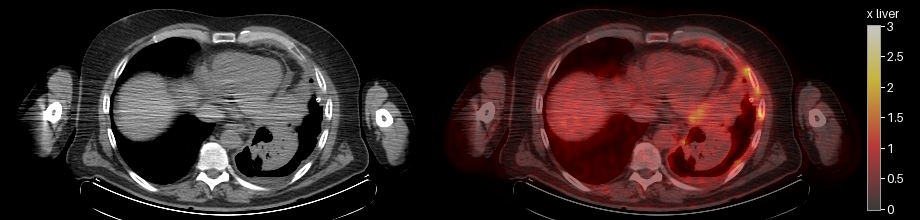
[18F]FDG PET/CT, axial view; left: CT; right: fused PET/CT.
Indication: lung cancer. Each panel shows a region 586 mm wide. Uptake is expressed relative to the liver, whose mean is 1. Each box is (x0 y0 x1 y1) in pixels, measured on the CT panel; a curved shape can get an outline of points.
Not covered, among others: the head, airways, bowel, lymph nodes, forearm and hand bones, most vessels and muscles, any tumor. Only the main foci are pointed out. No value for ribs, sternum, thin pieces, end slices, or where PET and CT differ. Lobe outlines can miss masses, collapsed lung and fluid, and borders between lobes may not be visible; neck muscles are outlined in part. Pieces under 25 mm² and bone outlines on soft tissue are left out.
Level of the lung bases and upper abdomen.
Liver, (116 74 197 128), mean uptake on this slice 0.9 times the whole liver's mean. Left lower lobe, outline 313,98 322,109 322,113 316,141 310,153 284,176 254,175 250,177 241,172 236,163 236,156 247,146 252,160 254,161 257,156 261,159 261,171 275,170 289,162 299,145 296,128 309,113 308,103 and (252 127 272 145), mean uptake 0.5 times the liver's. Right lower lobe, (111 117 214 184) and (111 97 112 108), mean uptake 0.5 times the liver's. The right middle lobe is at (121 38 198 77), mean uptake 0.3 times the liver's. The myocardium is at outline 265,58 275,59 281,64 282,82 262,109 254,113 245,113 233,103 232,89 253,65, mean uptake 0.6 times the liver's. Right atrium at (196 79 221 106). The left ventricle is at (241 63 279 104), mean uptake 0.7 times the liver's. Right ventricle, (201 52 262 95), mean uptake 0.7 times the liver's. Aorta (221 130 242 149): mean uptake 0.7 times the liver's. The inferior vena cava is at (195 105 221 121), mean uptake 0.7 times the liver's. Left deep back muscles (215 184 249 200): mean uptake 0.4 times the liver's. Right deep back muscles (178 182 207 198): mean uptake 0.4 times the liver's. Left humerus (376 109 392 126): mean uptake 0.3 times the liver's. Right humerus, (43 102 61 121), mean uptake 0.3 times the liver's. The sternum is at (213 33 235 42). The vertebrae (parts of two levels) are at (199 144 227 169) and (221 172 227 176) and outline 201,174 211,180 227,176 228,179 217,183 211,188 203,180 197,179 197,177. The right ribs are at (114 58 125 78) and (103 95 108 113) and (108 129 115 148) and (130 172 157 190). Left ribs: (290 44 303 58) and (315 68 325 90) and (326 99 331 119) and (319 130 327 148) and (291 163 310 182) and (238 179 261 189).
There is a focus of increased uptake in the chest, left of the midline, next to a left rib and the left lower lobe (peak uptake 1.5 times the liver's mean), at (324 109 325 116).